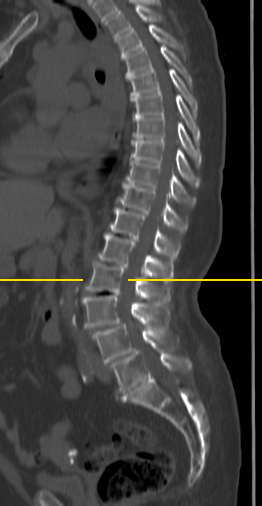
Sagittal CT along the spine; the yellow line, broken over the vertebra, marks the level of the next picture.
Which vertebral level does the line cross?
The line runs through the body of L2.
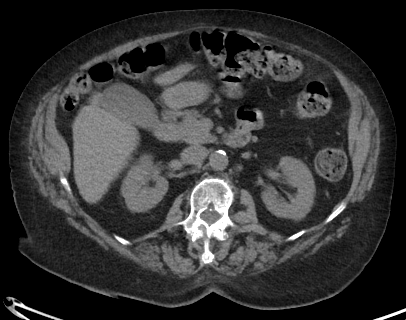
Transverse CT slice, soft-tissue window.
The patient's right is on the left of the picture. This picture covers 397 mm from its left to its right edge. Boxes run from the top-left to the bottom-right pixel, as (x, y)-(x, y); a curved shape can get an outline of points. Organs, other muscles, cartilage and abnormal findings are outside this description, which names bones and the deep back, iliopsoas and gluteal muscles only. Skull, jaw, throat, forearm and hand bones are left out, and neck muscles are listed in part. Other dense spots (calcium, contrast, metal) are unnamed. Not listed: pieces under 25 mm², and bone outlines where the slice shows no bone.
Part of L1: (202, 244)-(213, 262) and (193, 230)-(201, 239) and (213, 230)-(222, 239). L2 vertebra at (181, 179)-(232, 234). Left 11th rib: (328, 205)-(344, 220). Left 12th rib: (289, 232)-(303, 239). Right 11th rib at (62, 180)-(70, 193). Right 12th rib at (116, 237)-(128, 244). The left deep back muscles are at (215, 234)-(273, 274). The right deep back muscles are at (141, 238)-(199, 274). Left psoas: (237, 191)-(254, 221). Right psoas at (168, 197)-(180, 223).